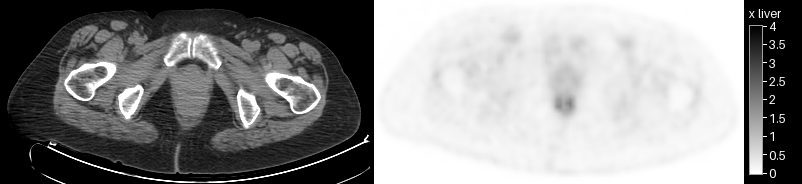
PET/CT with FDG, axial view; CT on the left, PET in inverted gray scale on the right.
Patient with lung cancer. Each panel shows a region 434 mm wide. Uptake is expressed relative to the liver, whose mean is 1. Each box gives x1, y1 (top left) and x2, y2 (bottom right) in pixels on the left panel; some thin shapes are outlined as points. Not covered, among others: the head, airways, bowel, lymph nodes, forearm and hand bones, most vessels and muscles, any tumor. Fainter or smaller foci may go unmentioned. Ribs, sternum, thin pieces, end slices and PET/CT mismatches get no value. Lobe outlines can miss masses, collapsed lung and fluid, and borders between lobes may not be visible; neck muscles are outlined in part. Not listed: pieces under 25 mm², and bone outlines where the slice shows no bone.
Pelvic level.
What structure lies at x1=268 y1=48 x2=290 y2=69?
Left iliopsoas, mean uptake 0.3 times the liver's.
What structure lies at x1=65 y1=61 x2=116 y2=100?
Right femur, mean uptake 0.3 times the liver's.
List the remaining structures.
Right gluteus maximus: x1=56 y1=96 x2=156 y2=142; mean uptake 0.2 times the liver's
Right femoral artery: x1=133 y1=33 x2=137 y2=38
Left femoral artery: x1=253 y1=41 x2=259 y2=48
Right ischium: x1=118 y1=85 x2=142 y2=118; mean uptake 0.5 times the liver's
Left ischium: x1=237 y1=89 x2=259 y2=127; mean uptake 0.5 times the liver's
Left pubic bone: x1=192 y1=35 x2=220 y2=68; mean uptake 0.7 times the liver's
Left femur: x1=264 y1=70 x2=319 y2=113; mean uptake 0.3 times the liver's
Left femoral vein: x1=242 y1=40 x2=252 y2=49
Left gluteus maximus: x1=213 y1=117 x2=311 y2=151; mean uptake 0.2 times the liver's
Right iliopsoas: x1=101 y1=37 x2=123 y2=57; mean uptake 0.3 times the liver's
Right pubic bone: x1=163 y1=33 x2=190 y2=66; mean uptake 0.6 times the liver's